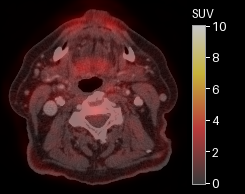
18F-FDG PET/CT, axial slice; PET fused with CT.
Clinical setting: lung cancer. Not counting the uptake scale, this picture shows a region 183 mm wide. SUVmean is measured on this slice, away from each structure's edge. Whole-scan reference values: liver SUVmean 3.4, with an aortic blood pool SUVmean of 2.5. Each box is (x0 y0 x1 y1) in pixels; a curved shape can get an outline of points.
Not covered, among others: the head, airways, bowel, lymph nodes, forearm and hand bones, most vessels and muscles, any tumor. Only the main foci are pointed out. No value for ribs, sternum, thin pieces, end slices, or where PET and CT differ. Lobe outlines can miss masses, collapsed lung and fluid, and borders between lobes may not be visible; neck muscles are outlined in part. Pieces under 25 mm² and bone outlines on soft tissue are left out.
Level of the middle cervical spine.
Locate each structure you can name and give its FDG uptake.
Cervical vertebrae (parts of two levels) at (88 92 102 100) and (69 98 121 142).